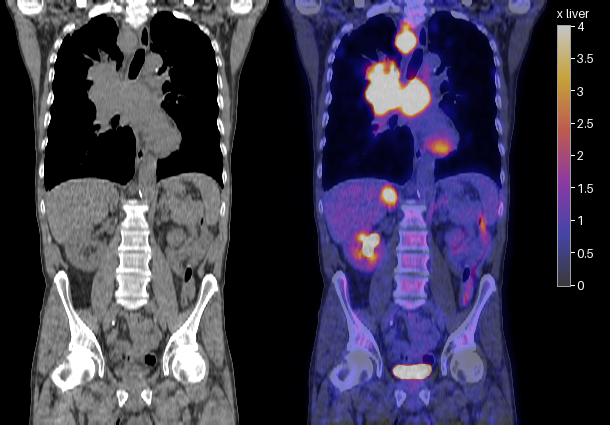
[18F]FDG PET/CT, coronal reformat; CT on the left, PET fused with CT on the right.
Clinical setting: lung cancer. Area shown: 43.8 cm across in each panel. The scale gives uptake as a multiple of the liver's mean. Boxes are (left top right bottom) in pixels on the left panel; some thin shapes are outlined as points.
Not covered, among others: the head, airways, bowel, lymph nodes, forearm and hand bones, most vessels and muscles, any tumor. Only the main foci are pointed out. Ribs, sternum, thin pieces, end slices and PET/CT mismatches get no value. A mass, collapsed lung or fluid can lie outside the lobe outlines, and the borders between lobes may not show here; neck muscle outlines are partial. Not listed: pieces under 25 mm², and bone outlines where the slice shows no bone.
The plane lies in the middle of the trunk.
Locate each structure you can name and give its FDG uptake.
| Structure | Location | Uptake |
|---|---|---|
| left adrenal | (158 194 168 211) | - |
| right adrenal | (110 194 118 211) | - |
| bladder | (115 366 148 377) | peak above the display maximum of 4 x liver |
| left kidney | (167 228 184 243) | - |
| right kidney | (65 225 99 271) | about 1.8 x liver |
| liver | (45 181 115 243) | here 1.1 times the whole liver's mean outside the focus |
| lower lobe of the left lung | (157 112 222 186) | about 0.2 x liver |
| lower lobe of the right lung | (45 103 135 190) | about 0.3 x liver |
| middle lobe of the right lung | (80 103 92 111) | - |
| upper lobe of the left lung | (150 12 218 121) | about 0.3 x liver |
| upper lobe of the right lung | (53 16 122 105) | about 0.3 x liver |
| pancreas | (169 197 201 221) | about 0.9 x liver |
| spleen | (182 172 219 224) | about 0.9 x liver |
| stomach with its contents | (163 178 184 199) | - |
| heart muscle | (153 125 182 155) | up to 3.2 x liver |
| left atrium | (127 94 165 140) | about 1.9 x liver |
| left ventricle | (158 131 171 143) | - |
| aorta | (138 156 156 202) and (145 56 162 68) | about 0.8 x liver |
| left iliac vein | outline 147,300 151,300 161,312 162,318 165,319 165,330 162,330 160,327 155,312 145,308 | - |
| right iliac vein | (103 303 118 330) | about 0.7 x liver |
| pulmonary artery | (149 78 162 90) | - |
| left gluteus medius | (210 294 222 352) | about 0.4 x liver |
| right gluteus medius | (38 287 58 365) | about 0.5 x liver |
| left gluteus minimus | (199 309 214 358) | about 0.4 x liver |
| right gluteus minimus | (53 303 69 358) | about 0.5 x liver |
| left iliopsoas muscle | outline 151,241 156,244 167,266 177,311 184,312 185,309 191,309 196,303 191,315 178,330 170,330 152,290 152,256 154,250 and (192 384 205 399) | about 0.4 x liver |
| right iliopsoas muscle | outline 113,234 117,234 118,237 117,265 113,290 104,315 99,319 99,324 95,330 89,330 84,322 78,318 75,309 91,308 93,281 103,253 and (64 394 73 402) | about 0.6 x liver |
| left iliac bone and acetabulum | outline 206,275 212,275 215,278 217,290 211,294 200,312 195,331 197,349 195,352 185,352 176,361 169,361 168,374 163,374 163,356 167,344 173,334 176,334 179,328 193,315 201,296 201,287 | about 0.8 x liver |
| left pubis | (141 387 151 405) | - |
| right iliac bone and acetabulum | outline 58,272 64,272 66,275 67,296 75,315 91,331 98,344 103,359 102,377 98,374 97,365 92,365 91,361 88,361 87,358 81,358 80,355 72,355 69,349 72,336 70,322 54,280 | about 0.9 x liver |
| right pubis | (116 391 127 405) | - |
| sacrum | (118 300 145 308) | about 1.2 x liver |
| left clavicle | (185 0 192 5) | - |
| right clavicle | (77 0 85 5) | - |
| left femur | (172 353 204 383) | about 0.3 x liver |
| right femur | (53 353 94 393) | about 0.6 x liver |
| left humerus | (231 0 251 11) | about 0.5 x liver |
| right humerus | (18 0 42 15) | about 0.4 x liver |
| vertebrae (parts of 7 levels) | (127 0 145 5) and (126 6 146 21) and (130 22 140 27) and (123 206 146 227) and (119 231 149 249) and (116 253 150 274) and (116 275 148 296) | about 1.3 x liver |
| right ribs | (89 3 121 18) and (64 25 74 30) and (55 41 61 49) and (51 56 55 61) and (49 69 53 80) and (48 94 52 105) and (45 112 49 127) and (42 137 46 149) and (40 162 43 177) and (41 200 44 215) | - |
| left ribs | (149 6 154 11) and (174 9 187 18) and (200 25 209 33) and (212 41 217 52) and (216 56 220 65) and (217 75 221 86) and (218 97 222 108) and (217 119 223 133) and (221 144 225 155) and (223 169 225 183) and (221 203 224 215) | - |
Increased uptake in or close to the right kidney lies at (76 231 102 265); peak above the display maximum of 4 x liver.
An area of increased uptake lies in the chest, right of the midline, next to the upper lobe of the right lung, covering (85 56 152 118); peak above the display maximum of 4 x liver. There is a focus of increased uptake in the chest, near the midline, next to the upper lobe of the right lung and the spine (peak above the display maximum of 4 x liver), at (116 22 140 55). A focus of increased uptake lies at the edge of the liver, at (102 184 119 205); peak above the display maximum of 4 x liver.
There is also increased uptake at (202 219 206 230) (up to 2.8 x liver).